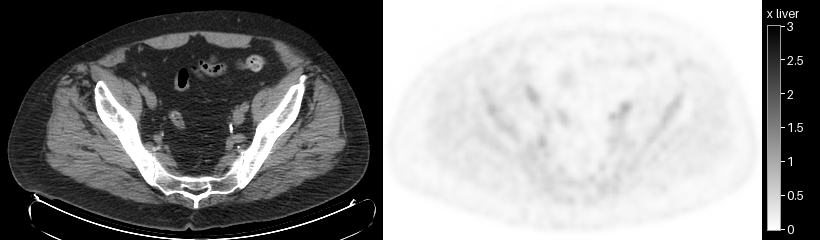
FDG PET/CT, axial slice; CT on the left, PET in inverted gray scale on the right.
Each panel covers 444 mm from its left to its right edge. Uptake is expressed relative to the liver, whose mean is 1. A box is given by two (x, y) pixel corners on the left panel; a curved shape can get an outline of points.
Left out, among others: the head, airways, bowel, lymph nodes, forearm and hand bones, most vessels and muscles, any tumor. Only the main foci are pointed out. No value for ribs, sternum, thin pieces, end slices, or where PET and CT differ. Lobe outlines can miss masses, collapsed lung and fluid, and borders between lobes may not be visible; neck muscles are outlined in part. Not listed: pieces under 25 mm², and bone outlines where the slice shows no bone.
Pelvis.
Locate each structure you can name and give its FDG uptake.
| Structure | Location | Uptake |
|---|---|---|
| left iliac artery | (240, 102)-(248, 111) | - |
| right iliac artery | (140, 86)-(148, 95) | - |
| left iliac vein | (233, 108)-(243, 125) | - |
| right iliac vein | (146, 93)-(156, 108) | - |
| left paraspinal muscles | (207, 196)-(223, 203) | - |
| right paraspinal muscles | (169, 194)-(190, 205) | - |
| left gluteus maximus | (245, 159)-(330, 199) | about 0.2 x liver |
| right gluteus maximus | (49, 154)-(155, 202) | about 0.2 x liver |
| left gluteus medius | (273, 92)-(340, 162) | about 0.3 x liver |
| right gluteus medius | (49, 91)-(126, 163) | about 0.3 x liver |
| left gluteus minimus | outline (314, 82) (320, 84) (325, 92) (313, 114) (287, 139) (279, 141) (279, 136) (301, 113) (306, 89) | about 0.2 x liver |
| right gluteus minimus | outline (79, 86) (87, 89) (95, 112) (116, 137) (117, 145) (96, 131) (77, 107) (73, 91) | about 0.3 x liver |
| left iliopsoas muscle | (251, 69)-(301, 120) | about 0.2 x liver |
| right iliopsoas muscle | (91, 68)-(140, 116) | about 0.3 x liver |
| left iliac bone | outline (302, 76) (304, 88) (294, 120) (275, 139) (251, 179) (240, 187) (244, 155) (253, 143) (257, 128) (280, 105) | about 0.4 x liver |
| right iliac bone | outline (100, 81) (135, 122) (139, 141) (152, 158) (153, 175) (149, 182) (145, 180) (117, 135) (98, 113) (95, 87) | about 0.5 x liver |
| sacrum | outline (241, 155) (243, 159) (239, 170) (239, 186) (227, 193) (210, 193) (200, 198) (196, 207) (192, 198) (176, 191) (166, 194) (153, 184) (153, 157) (168, 174) (175, 177) (220, 179) (231, 170) | about 0.4 x liver |